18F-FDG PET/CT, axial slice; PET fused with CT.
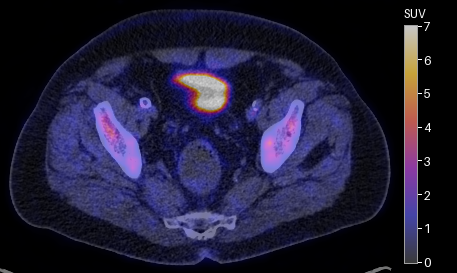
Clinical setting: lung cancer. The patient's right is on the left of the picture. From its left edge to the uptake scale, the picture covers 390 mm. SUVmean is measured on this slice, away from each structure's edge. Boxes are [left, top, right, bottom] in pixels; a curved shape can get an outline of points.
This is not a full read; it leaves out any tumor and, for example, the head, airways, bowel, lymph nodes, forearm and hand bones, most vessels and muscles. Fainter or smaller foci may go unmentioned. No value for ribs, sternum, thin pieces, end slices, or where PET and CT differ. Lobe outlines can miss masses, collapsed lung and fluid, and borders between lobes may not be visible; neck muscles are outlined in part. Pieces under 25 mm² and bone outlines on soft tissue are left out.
The slice passes through the pelvis.
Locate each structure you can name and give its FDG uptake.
Structures:
- Urinary bladder: [202, 79, 229, 107]; peak above SUV 7, the top of the scale
- Left iliac artery: [252, 99, 262, 109]
- Right iliac artery: [139, 98, 149, 108]
- Left iliac vein: [246, 106, 255, 120]
- Right iliac vein: [147, 106, 157, 118]
- Left gluteus maximus: [236, 172, 346, 235]; SUVmean 0.6
- Right gluteus maximus: [50, 172, 166, 242]; SUVmean 0.7
- Left gluteus medius: outline 332,110 339,110 348,119 348,137 343,150 345,171 325,178 281,183 281,176 305,166 327,148 327,118; SUVmean 0.8
- Right gluteus medius: [49, 112, 95, 175] and [112, 178, 120, 182]; SUVmean 1.0
- Left gluteus minimus: [289, 104, 325, 163]; SUVmean 0.8
- Right gluteus minimus: outline 79,104 88,107 98,142 114,159 117,168 98,160 82,143 75,111; SUVmean 0.9
- Left iliopsoas: [256, 83, 314, 126]; SUVmean 0.8
- Right iliopsoas: [89, 86, 145, 134]; SUVmean 0.8
- Left ilium: [261, 99, 303, 171]; SUVmean 2.2
- Right ilium: [95, 103, 140, 177]; SUVmean 2.2
- Sacrum: [163, 212, 235, 239]; SUVmean 0.8
Increased uptake in or close to the urinary bladder lies at [175, 74, 227, 111]; peak above SUV 7, the top of the scale.